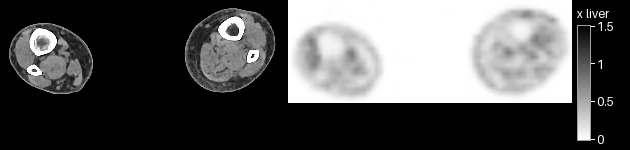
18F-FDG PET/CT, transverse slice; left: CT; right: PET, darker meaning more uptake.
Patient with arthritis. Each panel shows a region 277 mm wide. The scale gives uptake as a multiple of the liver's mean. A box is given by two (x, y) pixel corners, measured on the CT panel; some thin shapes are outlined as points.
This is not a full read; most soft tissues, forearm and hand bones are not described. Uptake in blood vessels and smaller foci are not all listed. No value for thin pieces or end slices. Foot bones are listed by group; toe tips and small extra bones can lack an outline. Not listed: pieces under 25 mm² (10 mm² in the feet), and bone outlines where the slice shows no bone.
The slice passes through the lower legs.
The left fibula is at (246, 48)-(259, 61). Right fibula at (27, 64)-(41, 75). Left tibia (219, 16)-(245, 40): mean uptake 0.1 times the liver's. Right tibia, (30, 27)-(56, 55), mean uptake 0.1 times the liver's.